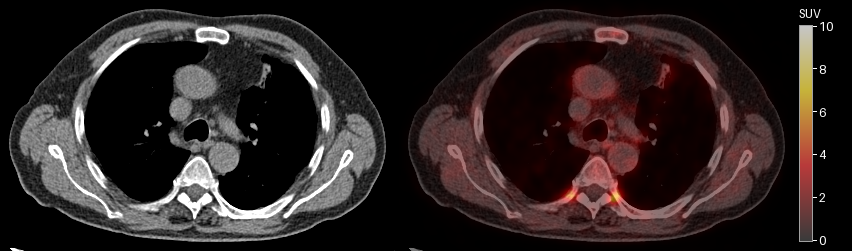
18F-FDG PET/CT, axial view; CT on the left, PET fused with CT on the right.
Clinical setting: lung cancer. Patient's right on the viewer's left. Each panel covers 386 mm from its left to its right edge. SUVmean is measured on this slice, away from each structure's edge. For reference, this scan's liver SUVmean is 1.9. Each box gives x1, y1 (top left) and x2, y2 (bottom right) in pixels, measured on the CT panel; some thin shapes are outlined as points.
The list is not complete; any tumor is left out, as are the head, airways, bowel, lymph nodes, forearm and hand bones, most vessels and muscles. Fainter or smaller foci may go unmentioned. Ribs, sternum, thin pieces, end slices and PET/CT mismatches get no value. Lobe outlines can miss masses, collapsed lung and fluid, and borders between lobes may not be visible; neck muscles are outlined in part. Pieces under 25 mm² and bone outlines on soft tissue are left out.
Thoracic level.
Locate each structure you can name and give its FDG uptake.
Left lower lobe x1=220 y1=156 x2=293 y2=209: SUVmean about 0.5, well below the liver. Right lower lobe x1=118 y1=157 x2=187 y2=200: SUVmean about 0.5, well below the liver. Left upper lobe, x1=237 y1=56 x2=316 y2=178, SUVmean about 0.5, well below the liver. Right upper lobe, x1=85 y1=44 x2=205 y2=184, SUVmean about 0.4, well below the liver. Aorta x1=175 y1=65 x2=217 y2=98 and x1=209 y1=142 x2=239 y2=173: SUVmean about 1.4, below the liver. Pulmonary artery at x1=222 y1=121 x2=234 y2=133. Left deep back muscles, x1=200 y1=208 x2=227 y2=226, SUVmean about 0.9. Right deep back muscles, x1=162 y1=205 x2=188 y2=223, SUVmean about 0.9. Left scapula: outline 347,150 352,152 352,158 339,170 330,183 301,202 285,216 294,203 314,192 334,175. The right scapula is at outline 50,145 56,145 61,150 69,175 80,187 98,197 110,210 121,215 108,216 99,200 80,190 67,175 61,160 50,153 48,148. Sternum: x1=196 y1=27 x2=228 y2=43. The vertebrae (parts of two levels) are at x1=178 y1=157 x2=213 y2=187 and x1=180 y1=193 x2=188 y2=200 and x1=198 y1=193 x2=210 y2=201 and x1=178 y1=196 x2=211 y2=217 and x1=214 y1=207 x2=225 y2=215, SUVmean about 2.0. The right ribs are at x1=95 y1=39 x2=137 y2=76 and x1=75 y1=110 x2=84 y2=143 and x1=88 y1=161 x2=105 y2=187 and x1=145 y1=181 x2=179 y2=209. Left ribs: x1=297 y1=62 x2=316 y2=89 and x1=322 y1=105 x2=328 y2=132 and x1=309 y1=147 x2=322 y2=177 and outline 214,182 218,194 239,210 261,210 291,197 281,209 268,217 232,217 211,192.
Focal uptake in the chest, left of the midline, next to the left lower lobe and a left rib, at x1=209 y1=182 x2=224 y2=205: peak SUV 6.3 in this picture. There is a focus of increased uptake in the chest, right of the midline, next to the right lower lobe and a right rib (peak SUV 5.6 in this picture), at x1=162 y1=187 x2=179 y2=202. At the edge of a vertebra, degenerative change or muscle can take up FDG; infection, inflammation or a tumor can look the same.